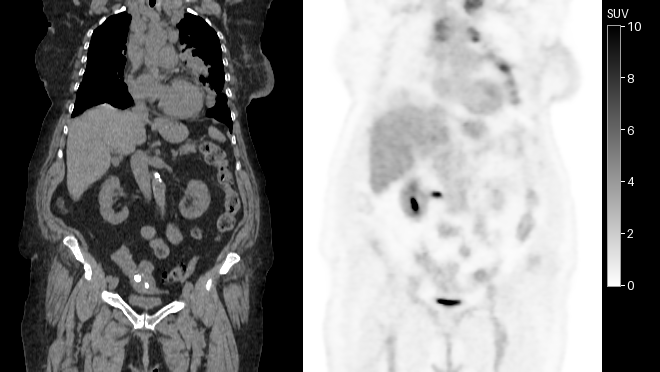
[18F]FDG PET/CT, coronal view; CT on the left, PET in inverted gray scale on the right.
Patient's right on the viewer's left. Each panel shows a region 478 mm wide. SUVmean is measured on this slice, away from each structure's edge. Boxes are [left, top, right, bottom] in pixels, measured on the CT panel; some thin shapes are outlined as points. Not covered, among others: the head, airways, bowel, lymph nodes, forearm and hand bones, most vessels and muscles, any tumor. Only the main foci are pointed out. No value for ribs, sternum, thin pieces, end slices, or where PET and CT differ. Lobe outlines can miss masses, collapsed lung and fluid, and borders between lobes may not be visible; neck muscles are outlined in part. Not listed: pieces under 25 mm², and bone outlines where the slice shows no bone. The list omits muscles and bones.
The plane lies in the middle of the trunk.
The urinary bladder is at [128, 295, 161, 310], peak above SUV 10, the top of the scale. The left kidney is at [178, 181, 210, 218]. Right kidney [98, 175, 127, 224]: SUVmean 3.8, above the liver. Liver, [67, 104, 145, 199], SUVmean 3.0. Left lower lobe, [206, 95, 230, 131], SUVmean 0.5, well below the liver. Right lower lobe [71, 84, 132, 115]: SUVmean 1.2, well below the liver. Right middle lobe [81, 60, 127, 92]: SUVmean 0.6, well below the liver. Left upper lobe [177, 12, 223, 94]: SUVmean 0.6, well below the liver. Right upper lobe [87, 12, 130, 60]: SUVmean 0.5, well below the liver. Pancreas, [180, 144, 195, 153], SUVmean 1.3, below the liver. The spleen is at [208, 126, 225, 141]. Stomach [157, 119, 188, 143]: SUVmean 2.5, below the liver. The left thyroid lobe is at [156, 0, 160, 10]. Myocardium outline 176,77 183,77 195,84 202,95 202,108 194,117 171,117 160,110 158,106 160,102 167,109 175,112 191,111 195,106 195,95 185,85 173,83 172,81: SUVmean 1.9, below the liver. Left atrium, [142, 75, 168, 99], SUVmean 2.0, below the liver. Right atrium [127, 74, 145, 101]: SUVmean 1.9, below the liver. Left ventricle, [160, 84, 195, 111], SUVmean 2.4, below the liver. Aorta [146, 28, 166, 55] and [152, 172, 165, 208] and [146, 60, 156, 74]: SUVmean 2.2, below the liver. Left external iliac or femoral artery: [186, 281, 192, 289]. Right external iliac or femoral artery at [106, 275, 111, 280]. Left external iliac or femoral vein at [182, 286, 189, 301]. The right external iliac or femoral vein is at [109, 277, 117, 289]. Inferior vena cava, [130, 147, 151, 201] and [131, 100, 147, 124], SUVmean 2.0, below the liver. Portal and splenic vein at [172, 151, 177, 155]. Pulmonary artery [156, 47, 176, 67]: SUVmean 2.3, below the liver.
Increased uptake in or close to the right kidney lies at [106, 195, 116, 215] and [107, 184, 112, 192]; brightest of these: peak above SUV 10, the top of the scale.
There is a focus of increased uptake in the chest, left of the midline, next to the left upper lobe (peak SUV 7.1 in this picture), at [195, 63, 206, 73]. Focal uptake in the lower neck or upper chest, left of the midline, next to the left thyroid lobe, at [160, 0, 178, 11]: peak SUV 6.5 in this picture. A focus of increased uptake lies in the chest, left of the midline, next to the aorta, at [167, 28, 175, 41]; peak SUV 6.5 in this picture. A focus of increased uptake lies in the chest, right of the midline, at [132, 19, 144, 39]; peak SUV 5.3 in this picture.
There is also increased uptake at [128, 191, 138, 197] (peak above SUV 10, the top of the scale).